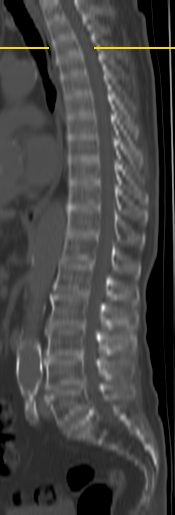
The yellow line on this side view shows where the following axial slice lies.
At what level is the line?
Level: T3.
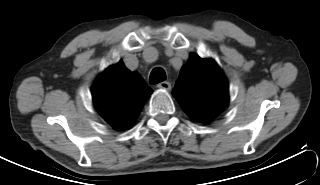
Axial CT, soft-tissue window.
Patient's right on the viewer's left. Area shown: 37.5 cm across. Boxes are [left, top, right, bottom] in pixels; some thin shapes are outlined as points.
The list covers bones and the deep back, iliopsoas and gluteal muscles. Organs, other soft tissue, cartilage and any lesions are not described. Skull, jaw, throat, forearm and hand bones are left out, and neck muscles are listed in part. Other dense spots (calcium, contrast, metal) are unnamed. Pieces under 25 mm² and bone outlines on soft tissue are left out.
T3 vertebra at [149, 90, 174, 115] and [148, 119, 177, 142]. Part of T4 at [136, 128, 147, 138] and [181, 126, 190, 134] and [149, 119, 155, 122]. The left 1st rib is at [198, 45, 221, 65]. Left 2nd rib at [229, 86, 236, 100]. The left 3rd rib is at [226, 109, 235, 122]. Left 4th rib: [186, 122, 212, 132]. Right 1st rib at [100, 51, 119, 69]. The right 2nd rib is at [84, 91, 92, 112]. Right 3rd rib at [93, 123, 105, 133]. Right 4th rib at [120, 120, 142, 140]. The sternum is at [168, 28, 175, 33]. Left clavicle: [170, 32, 190, 48]. Right clavicle at [120, 32, 143, 50]. Left scapula: outline 267,99 276,100 279,105 265,113 260,134 253,144 254,150 246,153 244,147 251,139 252,132 247,128 231,130 252,120 261,103. Right scapula at outline 55,115 63,115 74,133 82,136 93,135 100,139 91,140 83,146 89,159 88,165 79,164 80,152 63,127 58,123 48,122 48,118. The left deep back muscles are at [170, 130, 192, 146]. The right deep back muscles are at [136, 132, 160, 150].